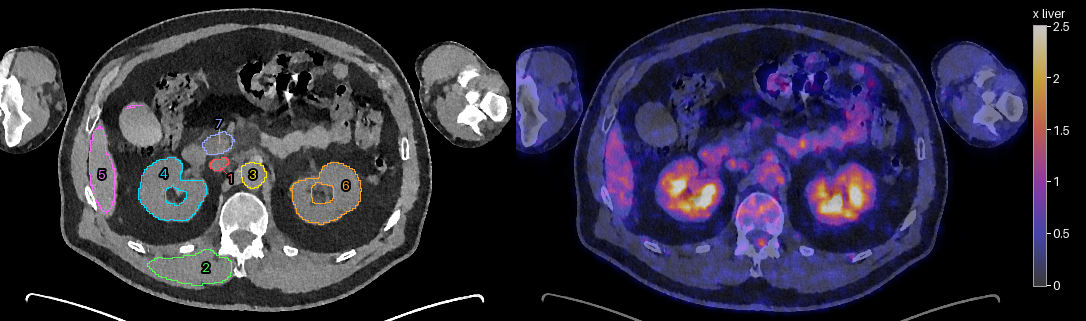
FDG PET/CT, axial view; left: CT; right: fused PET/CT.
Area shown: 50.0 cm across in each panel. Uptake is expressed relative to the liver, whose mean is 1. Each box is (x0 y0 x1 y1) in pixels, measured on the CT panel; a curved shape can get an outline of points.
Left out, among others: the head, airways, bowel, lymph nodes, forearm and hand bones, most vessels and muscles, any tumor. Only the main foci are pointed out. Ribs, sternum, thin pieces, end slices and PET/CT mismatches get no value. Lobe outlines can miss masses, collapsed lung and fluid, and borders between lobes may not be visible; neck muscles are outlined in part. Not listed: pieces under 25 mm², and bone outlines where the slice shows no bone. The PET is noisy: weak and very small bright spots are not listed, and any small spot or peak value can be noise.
Abdominal level.
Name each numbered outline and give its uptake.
1: inferior vena cava
2: right deep back muscles, mean uptake 0.3 times the liver's
3: aorta, mean uptake 1.0 times the liver's
4: right kidney, mean uptake 1.7 times the liver's
5: liver, mean uptake on this slice 1.0 times the whole liver's mean
6: left kidney, mean uptake 1.7 times the liver's
7: pancreas, mean uptake 0.5 times the liver's
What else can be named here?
Gallbladder: (123 106 155 142); mean uptake 0.2 times the liver's
Left deep back muscles: (249 250 333 289); mean uptake 0.3 times the liver's
Left humerus: (459 103 484 125) and (468 91 478 99); mean uptake 0.2 times the liver's
Right humerus: (0 77 29 144); mean uptake 0.2 times the liver's
Vertebrae (parts of two levels): (218 192 266 259) and outline 229,246 237,248 239,255 250,246 255,249 257,256 243,258 241,263 244,271 243,276 236,276 235,274 239,255 226,253; mean uptake 0.9 times the liver's
Right ribs: (86 110 98 132) and (84 187 96 209) and (129 241 143 252) and (180 245 194 252)
Left ribs: (401 138 408 159) and (385 210 399 229) and (283 246 297 256) and (337 250 354 262)
Increased uptake in or close to the left kidney lies at (304 187 309 196), (304 193 326 212) and (333 184 346 206); brightest of these: peak above 2.5 times the liver's mean, the top of the scale. Increased uptake in or close to the right kidney lies at (154 178 169 195), (165 204 174 210) and (174 185 199 207); highest among them: peak above 2.5 times the liver's mean, the top of the scale.